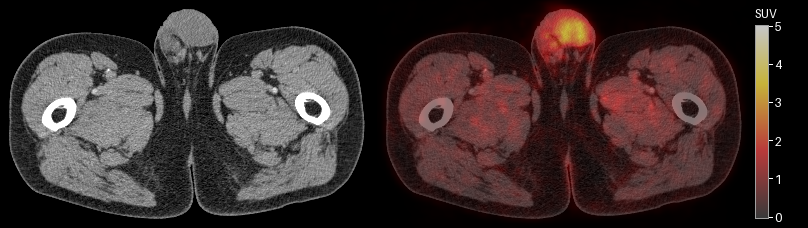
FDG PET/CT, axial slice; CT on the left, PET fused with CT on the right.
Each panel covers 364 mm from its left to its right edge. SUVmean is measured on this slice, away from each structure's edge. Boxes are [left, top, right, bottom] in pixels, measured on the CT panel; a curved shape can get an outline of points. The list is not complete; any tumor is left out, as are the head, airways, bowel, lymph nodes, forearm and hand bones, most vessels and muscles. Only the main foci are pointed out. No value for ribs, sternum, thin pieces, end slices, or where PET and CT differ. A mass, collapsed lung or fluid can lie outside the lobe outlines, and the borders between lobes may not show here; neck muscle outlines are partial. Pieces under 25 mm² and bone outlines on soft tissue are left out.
Level of the upper thighs, below the pelvic bones.
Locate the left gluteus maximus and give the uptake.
At [257, 134, 331, 193]; SUVmean 0.5.
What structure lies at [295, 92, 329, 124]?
Left femur, SUVmean 0.3.
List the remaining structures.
Right gluteus maximus: [42, 140, 142, 199]; SUVmean 0.5
Right femur: [42, 97, 76, 131]; SUVmean 0.4